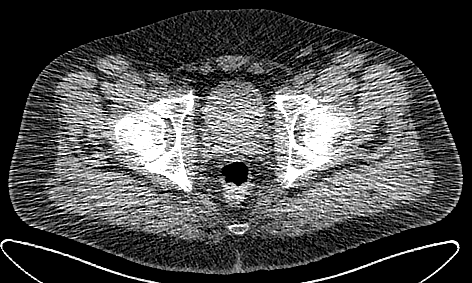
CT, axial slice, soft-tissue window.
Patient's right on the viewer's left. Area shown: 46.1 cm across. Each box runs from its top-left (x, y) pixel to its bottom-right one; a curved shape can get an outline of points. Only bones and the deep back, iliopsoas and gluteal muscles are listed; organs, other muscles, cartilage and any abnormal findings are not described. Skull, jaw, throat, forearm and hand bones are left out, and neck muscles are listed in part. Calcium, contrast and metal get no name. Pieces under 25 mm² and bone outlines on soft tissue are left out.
The slice passes through the pelvis.
| Structure | Location |
|---|---|
| left hip bone around the acetabulum | (273, 92) to (329, 187) |
| right hip bone around the acetabulum | (141, 92) to (194, 190) |
| coccyx or lowest sacrum | (230, 225) to (246, 233) |
| left femur | (303, 105) to (350, 155) |
| right femur | (113, 110) to (165, 164) |
| left gluteus maximus | (270, 148) to (428, 234) |
| right gluteus maximus | (58, 161) to (203, 239) |
| left gluteus medius | (370, 97) to (400, 159) |
| right gluteus medius | (61, 109) to (91, 160) |
| left gluteus minimus | (355, 91) to (379, 148) |
| right gluteus minimus | (89, 129) to (98, 147) |
| left iliopsoas | (310, 66) to (349, 99) |
| right iliopsoas | (116, 74) to (145, 99) |